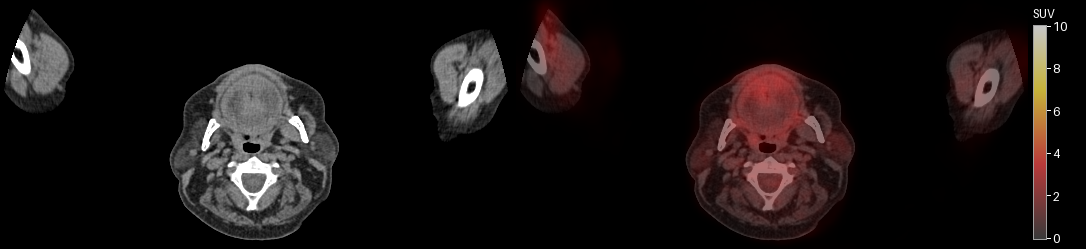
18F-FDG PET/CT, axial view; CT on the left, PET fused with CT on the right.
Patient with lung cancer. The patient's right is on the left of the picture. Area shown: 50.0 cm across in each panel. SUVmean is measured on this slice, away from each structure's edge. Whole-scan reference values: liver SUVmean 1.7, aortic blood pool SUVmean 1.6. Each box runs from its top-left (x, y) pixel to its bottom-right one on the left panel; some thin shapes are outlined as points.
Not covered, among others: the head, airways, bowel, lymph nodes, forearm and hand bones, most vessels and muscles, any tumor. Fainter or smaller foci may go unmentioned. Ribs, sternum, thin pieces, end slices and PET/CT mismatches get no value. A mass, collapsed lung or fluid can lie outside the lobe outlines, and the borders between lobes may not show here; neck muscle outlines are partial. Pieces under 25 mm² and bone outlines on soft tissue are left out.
Level of the upper cervical spine.
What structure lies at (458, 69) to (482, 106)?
Left humerus, SUVmean 0.8.
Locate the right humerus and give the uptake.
At (12, 41) to (30, 74); SUVmean 0.5.
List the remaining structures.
Cervical vertebra: outline (251, 157) (263, 164) (275, 162) (279, 166) (270, 168) (272, 174) (279, 172) (279, 175) (260, 194) (254, 209) (248, 209) (248, 197) (226, 173) (226, 169) (231, 175) (237, 169) (229, 166) (231, 162) (242, 164); SUVmean 1.7
A focus of increased uptake lies at the level of the upper neck, over 4 cm in front of the spine, near the midline, at (231, 71) to (273, 102); peak SUV 3.4 in this picture.